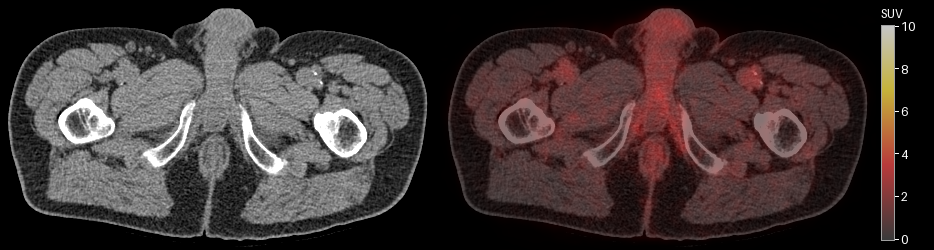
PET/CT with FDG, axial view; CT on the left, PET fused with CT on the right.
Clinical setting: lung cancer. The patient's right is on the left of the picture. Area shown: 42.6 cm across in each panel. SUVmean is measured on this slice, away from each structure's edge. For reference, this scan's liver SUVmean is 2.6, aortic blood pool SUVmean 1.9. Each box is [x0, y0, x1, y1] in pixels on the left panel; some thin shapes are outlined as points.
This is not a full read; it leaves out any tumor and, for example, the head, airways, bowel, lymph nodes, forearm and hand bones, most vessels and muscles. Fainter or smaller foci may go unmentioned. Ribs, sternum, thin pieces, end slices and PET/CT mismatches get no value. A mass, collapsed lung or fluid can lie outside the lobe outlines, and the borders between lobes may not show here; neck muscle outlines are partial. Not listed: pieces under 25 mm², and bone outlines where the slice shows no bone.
Pelvis.
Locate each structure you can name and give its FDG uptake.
[{"structure": "left gluteus maximus", "location": "[247, 168, 369, 221]", "uptake": "mean SUV 0.7"}, {"structure": "right gluteus maximus", "location": "[54, 154, 169, 214]", "uptake": "mean SUV 0.6"}, {"structure": "left iliopsoas muscle", "location": "[327, 96, 339, 107]"}, {"structure": "left ischiopubic ramus and ischium", "location": "outline 239,105 246,110 253,135 259,143 287,162 279,172 262,169 248,153", "uptake": "mean SUV 0.9"}, {"structure": "right ischiopubic ramus and ischium", "location": "outline 191,101 195,104 184,143 166,163 153,166 143,153 166,142 176,132 180,114", "uptake": "mean SUV 0.8"}, {"structure": "left femur", "location": "[314, 108, 366, 157]", "uptake": "mean SUV 0.8"}, {"structure": "right femur", "location": "[58, 98, 114, 143]", "uptake": "mean SUV 0.9"}]